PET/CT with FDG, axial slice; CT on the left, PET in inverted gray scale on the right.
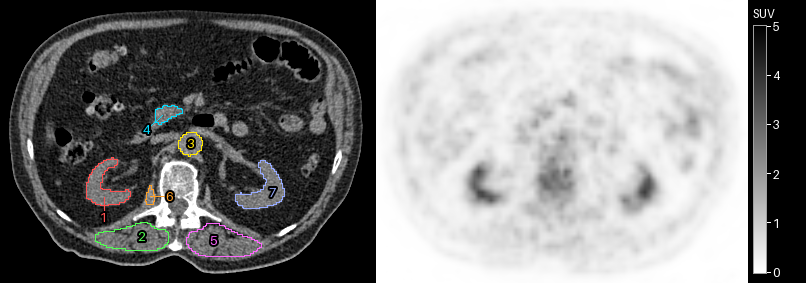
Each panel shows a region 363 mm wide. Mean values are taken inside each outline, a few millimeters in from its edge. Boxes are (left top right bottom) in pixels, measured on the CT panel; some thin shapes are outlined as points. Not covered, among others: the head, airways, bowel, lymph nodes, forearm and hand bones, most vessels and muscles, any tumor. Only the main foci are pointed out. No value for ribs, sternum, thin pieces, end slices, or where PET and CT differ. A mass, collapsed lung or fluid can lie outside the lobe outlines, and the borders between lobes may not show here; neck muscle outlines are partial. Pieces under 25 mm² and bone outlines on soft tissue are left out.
The slice passes through the abdomen.
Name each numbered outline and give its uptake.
1: right kidney, SUVmean 2.4
2: right deep back muscles, SUVmean 0.7
3: aorta, SUVmean 1.5
4: pancreas, SUVmean 1.4
5: left deep back muscles, SUVmean 0.6
6: right psoas
7: left kidney, SUVmean 2.3
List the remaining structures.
Liver: (46 126 53 139)
Inferior vena cava: (151 134 164 142)
Vertebrae (parts of two levels): outline 169,160 181,161 196,169 195,204 219,221 201,214 199,226 195,227 185,212 189,203 180,196 167,202 169,212 161,225 155,225 157,217 153,213 134,218 162,201 159,166 and (163 217 173 225) and (182 219 191 227) and (169 240 181 250); SUVmean 2.2
Right ribs: (28 139 33 158) and (57 209 68 219)
Left ribs: (332 151 341 171) and (279 225 296 235)